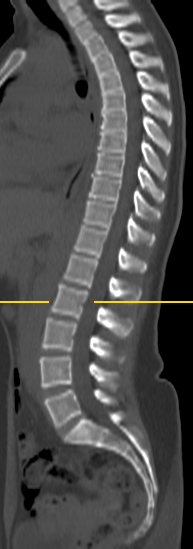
The yellow line on this side view shows where the following axial slice lies.
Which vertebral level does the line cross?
The line crosses the L2 vertebral body.
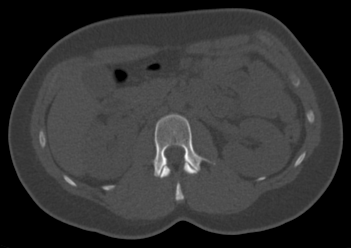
CT, axial slice, bone window.
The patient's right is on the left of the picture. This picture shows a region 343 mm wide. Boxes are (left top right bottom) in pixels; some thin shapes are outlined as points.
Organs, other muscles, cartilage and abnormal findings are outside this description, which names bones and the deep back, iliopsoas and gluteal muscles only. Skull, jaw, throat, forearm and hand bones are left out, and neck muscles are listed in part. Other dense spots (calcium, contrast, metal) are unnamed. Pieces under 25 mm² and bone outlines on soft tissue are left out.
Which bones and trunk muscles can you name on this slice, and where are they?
The part of L1 is at (176 184 183 199) and (184 163 192 173) and (161 166 169 176). L2 vertebra at (153 114 211 176). Left 10th rib at (307 111 312 120). Left 11th rib: (295 151 304 165). Right 10th rib: (39 131 44 147). The right 11th rib is at (64 175 75 185). Right 12th rib at (102 184 114 190). The left deep back muscles are at (187 166 249 211). The right deep back muscles are at (108 174 172 216). The left psoas is at (195 123 215 154). Right psoas at (135 128 152 162).